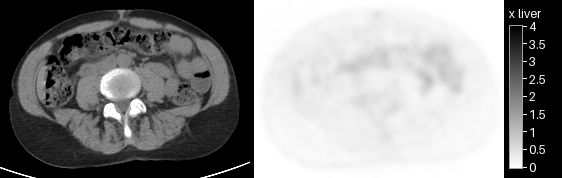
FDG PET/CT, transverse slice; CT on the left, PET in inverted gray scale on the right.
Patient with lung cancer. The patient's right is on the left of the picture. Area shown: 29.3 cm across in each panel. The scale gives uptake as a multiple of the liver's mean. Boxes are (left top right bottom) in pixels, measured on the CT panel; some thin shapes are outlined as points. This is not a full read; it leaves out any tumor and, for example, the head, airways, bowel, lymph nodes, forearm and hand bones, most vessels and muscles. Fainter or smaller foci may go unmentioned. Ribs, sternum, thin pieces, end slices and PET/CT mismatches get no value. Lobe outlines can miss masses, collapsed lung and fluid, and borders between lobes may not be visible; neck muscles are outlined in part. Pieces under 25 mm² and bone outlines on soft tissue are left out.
Abdominal level.
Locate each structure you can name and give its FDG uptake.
The liver is at (36 67 45 97). Aorta: (117 54 131 66). Left deep back muscles, (133 113 180 148), mean uptake 0.2 times the liver's. Right deep back muscles, (71 118 123 152), mean uptake 0.2 times the liver's. Left psoas (139 67 163 100): mean uptake 0.2 times the liver's. The right psoas is at (77 74 98 106), mean uptake 0.3 times the liver's. The vertebrae (parts of two levels) are at (100 71 116 96) and (131 99 145 112) and (103 104 113 116) and (130 106 139 115) and (109 109 119 119) and (125 128 129 135).